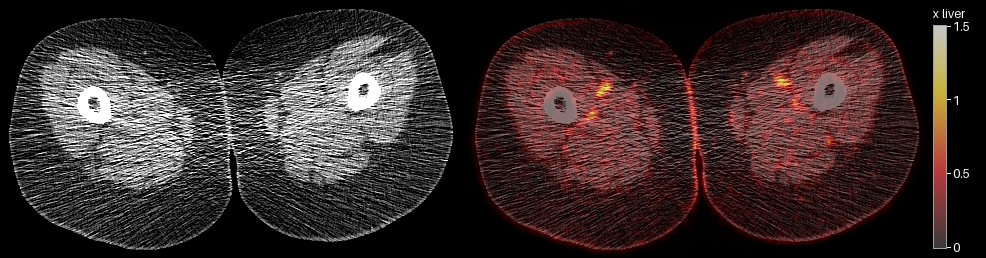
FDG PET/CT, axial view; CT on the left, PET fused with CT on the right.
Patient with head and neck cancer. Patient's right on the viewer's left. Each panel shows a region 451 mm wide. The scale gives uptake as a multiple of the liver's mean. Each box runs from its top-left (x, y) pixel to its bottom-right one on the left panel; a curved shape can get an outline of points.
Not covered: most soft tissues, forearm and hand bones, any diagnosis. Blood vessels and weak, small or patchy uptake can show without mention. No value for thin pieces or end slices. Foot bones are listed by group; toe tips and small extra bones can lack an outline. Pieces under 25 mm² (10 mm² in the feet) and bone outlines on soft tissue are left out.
Thighs.
Structures:
- Left femur: (346, 72) to (380, 111); mean uptake 0.1 times the liver's
- Right femur: (76, 86) to (111, 123); mean uptake 0.1 times the liver's